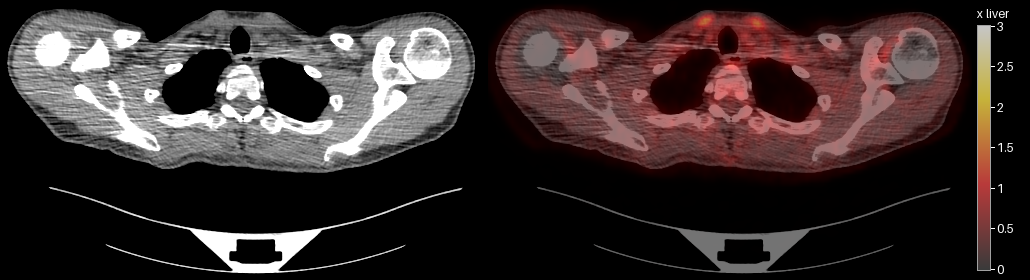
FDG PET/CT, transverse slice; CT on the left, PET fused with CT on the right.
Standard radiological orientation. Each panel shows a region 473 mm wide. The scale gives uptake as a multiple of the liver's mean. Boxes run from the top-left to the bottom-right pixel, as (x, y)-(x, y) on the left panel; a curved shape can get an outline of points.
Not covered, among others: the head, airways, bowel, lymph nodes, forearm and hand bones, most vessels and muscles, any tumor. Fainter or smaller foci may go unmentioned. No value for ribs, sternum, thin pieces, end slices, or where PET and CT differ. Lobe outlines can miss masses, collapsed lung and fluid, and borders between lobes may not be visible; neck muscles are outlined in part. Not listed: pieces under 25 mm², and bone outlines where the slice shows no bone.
The slice passes through the thoracic inlet.
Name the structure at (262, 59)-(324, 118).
Left upper lobe, mean uptake 0.2 times the liver's.
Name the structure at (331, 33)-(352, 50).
Left clavicle.
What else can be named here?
Right ribs: (164, 63)-(182, 73) and (217, 83)-(225, 91) and (144, 90)-(159, 101) and (158, 111)-(209, 126)
Right humerus: (34, 30)-(74, 69); mean uptake 0.1 times the liver's
Right scapula: outline (80, 84) (87, 85) (110, 109) (118, 109) (120, 105) (116, 103) (123, 101) (124, 112) (133, 123) (154, 136) (158, 149) (149, 149) (112, 133) (114, 122) (109, 116) (75, 93) (74, 87) and (69, 36)-(108, 72) and (107, 82)-(122, 97); mean uptake 0.4 times the liver's
Right thyroid lobe: (225, 21)-(239, 29)
Right deep back muscles: (206, 122)-(237, 149); mean uptake 0.5 times the liver's
Left thyroid lobe: (243, 22)-(254, 31)
Left scapula: outline (385, 37) (394, 42) (388, 52) (390, 60) (403, 63) (415, 82) (400, 86) (406, 100) (374, 127) (359, 149) (351, 153) (335, 151) (326, 159) (327, 148) (352, 137) (374, 111) (373, 97) (380, 87) (373, 75) (373, 61) (377, 45); mean uptake 0.4 times the liver's
Left ribs: (304, 66)-(320, 76) and (331, 96)-(340, 110) and (273, 113)-(331, 133)
Vertebrae (parts of three levels): (228, 65)-(251, 76) and (226, 76)-(259, 99) and (223, 105)-(240, 121) and (244, 106)-(262, 121) and (221, 108)-(230, 115) and (208, 114)-(225, 127) and (261, 117)-(279, 132); mean uptake 0.8 times the liver's
Right clavicle: (111, 30)-(139, 47); mean uptake 0.4 times the liver's
Right upper lobe: (164, 52)-(226, 110); mean uptake 0.2 times the liver's
Left deep back muscles: (246, 125)-(276, 150); mean uptake 0.5 times the liver's
Left humerus: (403, 28)-(450, 79); mean uptake 0.1 times the liver's